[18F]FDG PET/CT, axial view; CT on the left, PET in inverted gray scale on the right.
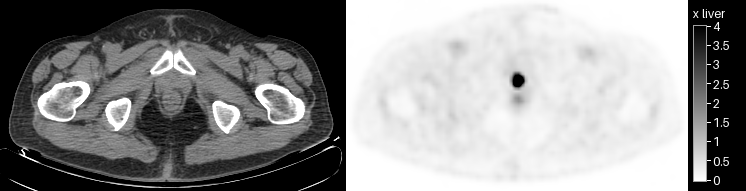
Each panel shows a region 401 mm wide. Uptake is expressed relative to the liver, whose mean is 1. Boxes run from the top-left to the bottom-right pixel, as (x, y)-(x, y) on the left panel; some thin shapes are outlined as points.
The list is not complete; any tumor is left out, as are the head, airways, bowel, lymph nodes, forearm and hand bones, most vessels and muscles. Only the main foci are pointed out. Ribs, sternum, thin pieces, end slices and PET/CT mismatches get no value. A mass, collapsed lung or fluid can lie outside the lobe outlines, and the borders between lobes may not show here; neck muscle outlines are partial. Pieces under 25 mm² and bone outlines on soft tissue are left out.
The slice passes through the pelvis.
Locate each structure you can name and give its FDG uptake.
On this slice:
- Right femoral artery: (103, 43)-(110, 49)
- Left gluteus maximus: (186, 127)-(298, 164); mean uptake 0.3 times the liver's
- Right gluteus maximus: (38, 122)-(154, 161); mean uptake 0.3 times the liver's
- Left iliopsoas: (251, 58)-(272, 78); mean uptake 0.3 times the liver's
- Right iliopsoas: (73, 54)-(98, 76); mean uptake 0.5 times the liver's
- Left ischium: (213, 101)-(238, 132); mean uptake 0.4 times the liver's
- Left pubic bone: (174, 50)-(195, 75); mean uptake 0.5 times the liver's
- Right ischium: (105, 98)-(130, 130); mean uptake 0.4 times the liver's
- Right pubic bone: (150, 51)-(172, 75); mean uptake 0.7 times the liver's
- Left femur: (255, 83)-(304, 124); mean uptake 0.2 times the liver's
- Right femur: (38, 80)-(90, 121); mean uptake 0.3 times the liver's
Further areas of uptake in the abdomen or pelvis: (166, 72)-(178, 87); peak over 4 x liver, where the scale ends.